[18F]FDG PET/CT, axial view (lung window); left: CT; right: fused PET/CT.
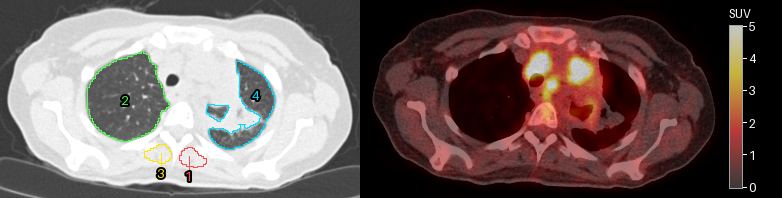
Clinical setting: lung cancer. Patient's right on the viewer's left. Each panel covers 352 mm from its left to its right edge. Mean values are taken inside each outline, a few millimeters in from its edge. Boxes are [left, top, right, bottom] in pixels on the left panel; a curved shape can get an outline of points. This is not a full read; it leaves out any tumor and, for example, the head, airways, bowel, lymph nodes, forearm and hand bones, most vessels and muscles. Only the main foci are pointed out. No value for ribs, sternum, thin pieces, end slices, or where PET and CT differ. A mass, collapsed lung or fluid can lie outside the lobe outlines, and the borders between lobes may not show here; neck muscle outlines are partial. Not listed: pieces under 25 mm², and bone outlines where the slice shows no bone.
The slice passes through the chest.
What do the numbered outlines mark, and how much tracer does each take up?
1: left paraspinal muscles, mean SUV 0.7
2: upper lobe of the right lung, mean SUV 0.4
3: right paraspinal muscles, mean SUV 0.7
4: upper lobe of the left lung, mean SUV 0.6
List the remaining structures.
Left clavicle: [203, 41, 212, 49]
Right clavicle: [150, 33, 166, 47]
Left scapula: outline 299,119 310,119 312,123 299,131 293,145 277,160 274,165 276,177 269,179 259,171 246,173 249,165 271,160 289,145; mean SUV 0.9
Right scapula: outline 46,101 56,101 60,105 64,129 73,139 99,151 106,161 104,167 92,155 76,169 69,166 67,160 71,146 58,126 56,114 44,106; mean SUV 1.2
Sternum: [162, 26, 210, 43]
Vertebrae (parts of two levels): [166, 102, 192, 127] and [161, 131, 171, 138] and [182, 134, 191, 140] and [161, 136, 191, 158] and [146, 142, 155, 149] and [196, 147, 205, 154]; mean SUV 2.2
Right ribs: [115, 40, 142, 58] and [82, 68, 92, 81] and [82, 116, 97, 135] and [124, 126, 162, 149]
Left ribs: [218, 42, 244, 60] and [264, 68, 280, 90] and [250, 133, 271, 149] and [196, 135, 229, 158]
A focus of increased uptake lies in the chest, near the midline, at [160, 50, 195, 101]; peak above the display maximum of SUV 5. There is a focus of increased uptake in the chest, left of the midline (peak above the display maximum of SUV 5), at [202, 56, 230, 85]. There is a focus of increased uptake in the chest, left of the midline, next to the upper lobe of the left lung (SUV up to 2.8 here), at [225, 100, 231, 108].